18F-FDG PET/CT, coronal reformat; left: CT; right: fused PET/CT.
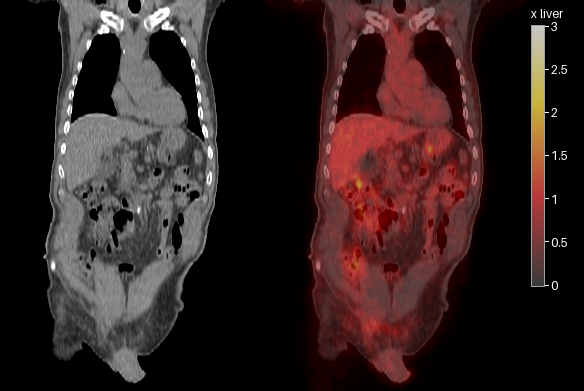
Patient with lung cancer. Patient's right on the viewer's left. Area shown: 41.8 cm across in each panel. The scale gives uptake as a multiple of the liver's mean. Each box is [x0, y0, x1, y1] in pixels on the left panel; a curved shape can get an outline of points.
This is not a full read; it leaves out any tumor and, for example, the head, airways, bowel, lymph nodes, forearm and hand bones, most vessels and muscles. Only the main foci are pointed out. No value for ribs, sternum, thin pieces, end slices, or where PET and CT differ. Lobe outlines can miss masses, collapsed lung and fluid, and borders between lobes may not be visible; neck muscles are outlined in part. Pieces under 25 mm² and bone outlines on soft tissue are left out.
The plane lies in the front part of the trunk.
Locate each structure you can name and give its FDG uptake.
The gallbladder is at [93, 163, 110, 177], about 0.5 x liver. The liver is at [64, 113, 157, 190], mean uptake on this slice 1.0 times the whole liver's mean. Lower lobe of the left lung: [198, 131, 203, 137]. Middle lobe of the right lung, [73, 81, 116, 118], about 0.3 x liver. The upper lobe of the left lung is at [150, 31, 201, 134], about 0.2 x liver. The upper lobe of the right lung is at [78, 34, 119, 80], about 0.2 x liver. Pancreas [118, 163, 132, 190] and [147, 144, 154, 162]: about 0.6 x liver. The spleen is at [198, 172, 202, 180]. The stomach with its contents is at [161, 128, 186, 149], about 0.8 x liver. The left lobe of the thyroid is at [134, 3, 146, 18]. Right lobe of the thyroid at [120, 0, 133, 18]. Heart muscle at outline 156,88 173,88 174,91 178,91 186,109 186,118 182,124 152,124 151,121 148,121 144,115 144,106 149,109 155,119 160,119 161,122 177,122 182,115 177,97 173,93 161,93 160,96 157,96 155,93. Right atrium, [110, 81, 138, 118], about 0.6 x liver. Left ventricle [145, 94, 181, 121]: about 0.7 x liver. Right ventricle: [138, 109, 145, 118]. Aorta, [120, 38, 147, 99] and [137, 206, 142, 218], about 0.8 x liver. Portal or splenic vein at [144, 153, 149, 162] and [122, 160, 130, 165]. Pulmonary trunk [141, 59, 160, 87]: about 0.7 x liver. Right iliac bone at [51, 263, 53, 268]. The left clavicle is at [144, 9, 168, 30]. Right clavicle at [101, 13, 122, 30]. Right ribs at [98, 25, 108, 33] and [87, 41, 90, 49] and [78, 63, 80, 71] and [73, 75, 76, 83] and [69, 91, 72, 99] and [67, 106, 71, 115] and [64, 122, 68, 134] and [61, 144, 64, 152] and [59, 166, 63, 177]. Left ribs: [162, 22, 172, 30] and [181, 38, 184, 46] and [191, 59, 194, 68] and [195, 75, 198, 83] and [197, 94, 200, 102] and [198, 109, 202, 118] and [202, 125, 207, 137] and [208, 147, 212, 159] and [207, 172, 211, 184].